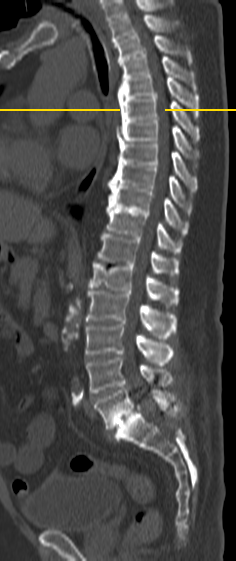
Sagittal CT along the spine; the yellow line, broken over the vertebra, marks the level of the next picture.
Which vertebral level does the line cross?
The line crosses the T6 vertebral body.
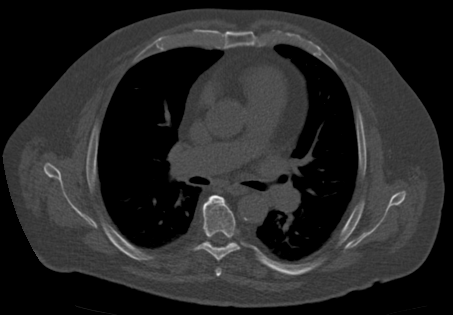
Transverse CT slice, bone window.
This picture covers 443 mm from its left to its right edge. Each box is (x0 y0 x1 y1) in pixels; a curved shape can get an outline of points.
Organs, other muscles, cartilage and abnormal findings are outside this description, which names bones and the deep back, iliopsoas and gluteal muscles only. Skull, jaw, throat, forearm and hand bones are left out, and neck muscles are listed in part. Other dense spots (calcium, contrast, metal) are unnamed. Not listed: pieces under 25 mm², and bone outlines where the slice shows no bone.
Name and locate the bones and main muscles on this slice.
Anatomy:
Part of T5: (215 266 220 276)
T6: (203 200 234 237) and (189 243 239 259)
Left rib 4: (319 50 337 71)
Left rib 5: (357 110 365 176)
Left rib 6: outline 361,201 362,209 356,225 344,242 337,246 341,230
Left rib 7: outline 240,236 243,241 278,264 303,266 317,263 302,273 284,273 261,262 255,252 241,242 238,238
Right rib 4: (134 40 161 62)
Right rib 5: (86 126 97 192)
Right rib 6: outline 103,224 110,226 135,249 153,257 135,259 124,253 109,239
Sternum: (222 30 256 48)
Left scapula: outline 401,191 405,192 404,199 388,209 376,228 355,245 345,247 348,242 375,226 383,216 390,198
Right scapula: outline 46,163 51,164 60,172 67,197 81,212 89,216 96,226 90,224 70,205 59,181 45,173
Left paraspinal muscles: (224 254 263 277)
Right paraspinal muscles: (171 252 213 274)